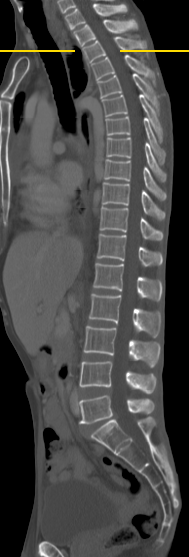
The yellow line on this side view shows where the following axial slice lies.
The slice is at T3.
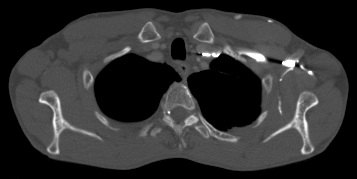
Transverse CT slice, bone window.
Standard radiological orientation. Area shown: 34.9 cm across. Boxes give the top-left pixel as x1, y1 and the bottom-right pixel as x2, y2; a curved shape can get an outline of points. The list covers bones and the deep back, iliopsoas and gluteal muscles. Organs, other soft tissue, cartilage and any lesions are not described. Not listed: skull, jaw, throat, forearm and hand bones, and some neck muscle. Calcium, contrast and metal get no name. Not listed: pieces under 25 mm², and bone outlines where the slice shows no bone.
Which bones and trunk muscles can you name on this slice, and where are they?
T3 at x1=164 y1=84 x2=193 y2=112 and x1=164 y1=119 x2=190 y2=136. Part of T4 at x1=196 y1=125 x2=209 y2=137 and x1=185 y1=114 x2=196 y2=124 and x1=151 y1=128 x2=160 y2=135 and x1=164 y1=114 x2=172 y2=121. Left rib 1: x1=222 y1=49 x2=246 y2=63. Left rib 2 at x1=262 y1=76 x2=270 y2=92. Left rib 3: x1=253 y1=111 x2=266 y2=127. Left rib 4: x1=196 y1=111 x2=236 y2=141. Right rib 1: x1=104 y1=47 x2=130 y2=63. Right rib 2: x1=84 y1=70 x2=92 y2=89. The right rib 3 is at x1=96 y1=111 x2=118 y2=129. Left clavicle at x1=194 y1=22 x2=215 y2=44. The right clavicle is at x1=135 y1=22 x2=160 y2=42. Left scapula at outline 303,90 311,91 318,99 305,115 314,147 306,154 301,153 302,138 294,129 269,138 282,124 280,111 290,117. Right scapula at outline 46,90 57,94 67,120 94,136 64,130 59,137 59,152 50,153 47,146 52,138 53,114 38,100. Left paraspinal muscles: x1=185 y1=130 x2=209 y2=149. Right paraspinal muscles at x1=148 y1=128 x2=175 y2=149.